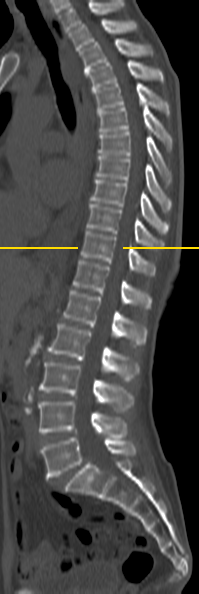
The yellow line on this side view shows where the following axial slice lies.
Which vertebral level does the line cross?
The slice is at T11.
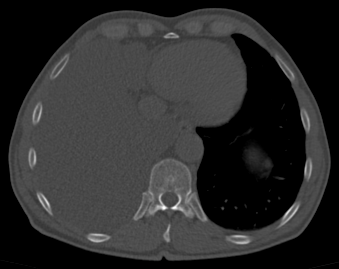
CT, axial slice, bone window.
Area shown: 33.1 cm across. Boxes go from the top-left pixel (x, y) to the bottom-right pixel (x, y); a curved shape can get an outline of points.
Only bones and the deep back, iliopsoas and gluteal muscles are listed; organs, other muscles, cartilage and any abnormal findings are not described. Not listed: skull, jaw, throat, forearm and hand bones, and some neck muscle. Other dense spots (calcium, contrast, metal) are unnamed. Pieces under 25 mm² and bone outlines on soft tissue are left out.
Part of T10: (163, 226) to (169, 240). The T11 vertebra is at (147, 158) to (193, 217). The left 6th rib is at (274, 55) to (293, 80). Left 7th rib at (300, 107) to (309, 131). The left 8th rib is at (305, 157) to (312, 179). Left 9th rib at (279, 201) to (299, 227). Left 10th rib: (226, 235) to (252, 243). Left 11th rib: (190, 193) to (207, 221). Right 6th rib: (51, 54) to (69, 77). Right 7th rib at (33, 101) to (41, 123). The right 8th rib is at (28, 147) to (35, 168). Right 9th rib: (37, 192) to (52, 214). Right 10th rib at (85, 233) to (109, 242). The right 11th rib is at (133, 193) to (147, 220). Sternum: (165, 32) to (177, 37). The left deep back muscles are at (173, 217) to (221, 248). The right deep back muscles are at (119, 215) to (164, 245).